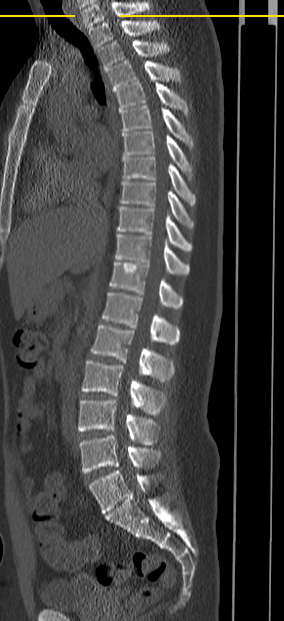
The yellow line on this side view shows where the following axial slice lies.
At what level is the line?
The line crosses the T1 vertebral body.
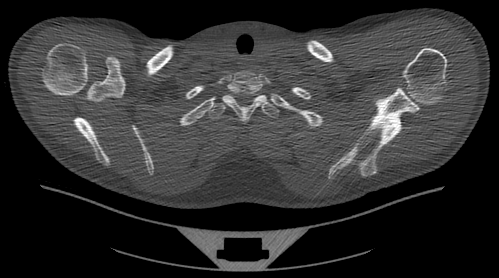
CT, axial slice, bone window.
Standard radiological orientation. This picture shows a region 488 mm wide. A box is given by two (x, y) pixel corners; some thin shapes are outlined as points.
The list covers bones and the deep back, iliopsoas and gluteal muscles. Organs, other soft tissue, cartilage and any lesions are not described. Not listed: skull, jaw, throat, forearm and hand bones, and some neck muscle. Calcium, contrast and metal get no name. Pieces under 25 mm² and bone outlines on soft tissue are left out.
The T1 vertebra is at (227, 70)-(261, 92) and (222, 97)-(260, 123). The part of T2 is at (255, 94)-(278, 117) and (208, 104)-(224, 118). Left rib 1: (291, 87)-(310, 98) and (265, 78)-(271, 83). Left rib 2 at outline (271, 93) (281, 96) (298, 110) (318, 114) (321, 119) (320, 124) (310, 126) (307, 119) (297, 110) (294, 112) (279, 108) (269, 97). The right rib 1 is at (187, 85)-(205, 98) and (211, 76)-(225, 85). Right rib 2: outline (209, 98) (215, 98) (215, 101) (201, 117) (187, 125) (181, 123) (185, 114). Left clavicle: (306, 40)-(333, 64). The right clavicle is at (145, 46)-(173, 79). Left humerus at (402, 47)-(447, 105). Right humerus: (42, 42)-(89, 96). The left scapula is at outline (400, 86) (420, 107) (402, 115) (402, 130) (381, 149) (377, 170) (363, 175) (351, 163) (329, 178) (331, 166) (358, 142) (376, 113) (373, 93) (387, 95). Right scapula at (80, 56)-(125, 103) and outline (77, 116) (92, 124) (109, 159) (108, 164) (97, 158) (90, 144) (72, 124) (72, 118) and (134, 129)-(153, 173). Left paraspinal muscles at (250, 114)-(283, 150). The right paraspinal muscles are at (207, 113)-(238, 147).